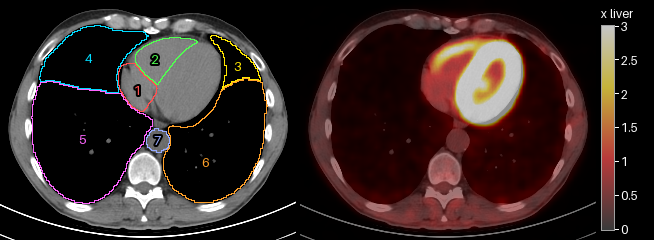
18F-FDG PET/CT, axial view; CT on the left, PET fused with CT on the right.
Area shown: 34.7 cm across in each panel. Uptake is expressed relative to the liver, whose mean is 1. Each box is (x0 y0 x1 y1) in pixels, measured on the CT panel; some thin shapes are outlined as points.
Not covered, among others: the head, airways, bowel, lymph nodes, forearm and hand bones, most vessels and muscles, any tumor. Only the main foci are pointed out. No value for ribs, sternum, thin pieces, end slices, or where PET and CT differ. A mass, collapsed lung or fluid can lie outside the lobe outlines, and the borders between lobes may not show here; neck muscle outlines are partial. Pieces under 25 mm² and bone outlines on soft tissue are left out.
Thoracic level.
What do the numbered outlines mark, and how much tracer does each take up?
1: right atrium, mean uptake 0.9 times the liver's
2: right ventricle, mean uptake 1.8 times the liver's
3: left upper lobe, mean uptake 0.2 times the liver's
4: right middle lobe, mean uptake 0.2 times the liver's
5: right lower lobe, mean uptake 0.2 times the liver's
6: left lower lobe, mean uptake 0.3 times the liver's
7: aorta, mean uptake 0.5 times the liver's
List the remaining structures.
Myocardium: outline 200,42 212,44 219,51 223,62 222,81 213,101 203,112 192,118 180,119 172,111 192,109 209,94 217,76 215,54 206,47 193,52 165,88 163,99 159,94 159,83 176,60 187,49; peak above 3 times the liver's mean, the top of the scale
Left atrium: (163 101 171 111)
Left ventricle: (164 48 217 110); mean uptake 2.8 times the liver's
Left deep back muscles: (148 200 192 221); mean uptake 0.5 times the liver's
Right deep back muscles: (99 200 140 220); mean uptake 0.5 times the liver's
Sternum: (144 24 157 33)
Vertebra: (128 153 160 184) and (126 190 162 207); mean uptake 0.6 times the liver's
Right ribs: (38 43 52 60) and (28 83 35 100) and (26 120 30 137) and (31 158 43 182) and (66 203 92 211)
Left ribs: (251 54 264 70) and (266 90 273 107) and (265 125 270 141) and (252 160 263 179) and (197 203 224 211)